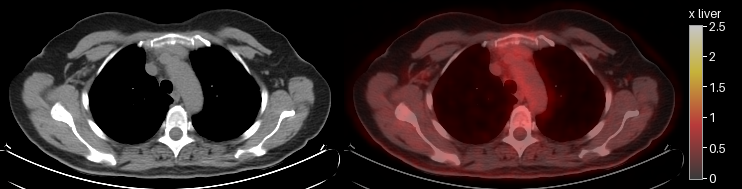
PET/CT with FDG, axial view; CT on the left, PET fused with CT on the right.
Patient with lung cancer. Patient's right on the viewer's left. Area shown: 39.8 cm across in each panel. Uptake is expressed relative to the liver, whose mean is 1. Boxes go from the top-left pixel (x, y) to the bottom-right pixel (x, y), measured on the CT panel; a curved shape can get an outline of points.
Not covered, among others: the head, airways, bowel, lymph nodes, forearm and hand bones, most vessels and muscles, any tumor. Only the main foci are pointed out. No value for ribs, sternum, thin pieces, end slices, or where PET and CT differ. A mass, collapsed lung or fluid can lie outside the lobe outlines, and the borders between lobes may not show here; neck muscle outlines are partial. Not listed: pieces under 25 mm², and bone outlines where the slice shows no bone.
Thoracic level.
Structures:
Lower lobe of the left lung: (192, 116) to (242, 140)
Upper lobe of the left lung: (190, 47) to (260, 131); about 0.2 x liver
Upper lobe of the right lung: (89, 46) to (172, 142); about 0.2 x liver
Aorta: (170, 62) to (202, 111); about 0.7 x liver
Left paraspinal muscles: (180, 144) to (206, 161); about 0.4 x liver
Right paraspinal muscles: (145, 145) to (172, 161); about 0.4 x liver
Left scapula: outline (283, 111) (293, 111) (293, 114) (284, 117) (277, 129) (265, 140) (262, 146) (264, 153) (256, 154) (252, 151) (244, 151) (236, 155) (238, 150) (249, 149) (259, 144) (271, 133)
Right scapula: outline (56, 103) (60, 103) (70, 113) (77, 132) (100, 152) (110, 153) (114, 163) (106, 159) (93, 160) (87, 156) (89, 151) (70, 127) (52, 116) (51, 111); about 0.6 x liver
Sternum: (150, 33) to (195, 47)
Vertebrae (parts of two levels): (173, 106) to (182, 110) and (159, 110) to (193, 155)
Right ribs: (97, 52) to (115, 73) and (83, 93) to (87, 109) and (89, 121) to (105, 138)
Left ribs: (234, 53) to (248, 72) and (261, 92) to (266, 111) and (188, 121) to (193, 130) and (243, 122) to (259, 138)